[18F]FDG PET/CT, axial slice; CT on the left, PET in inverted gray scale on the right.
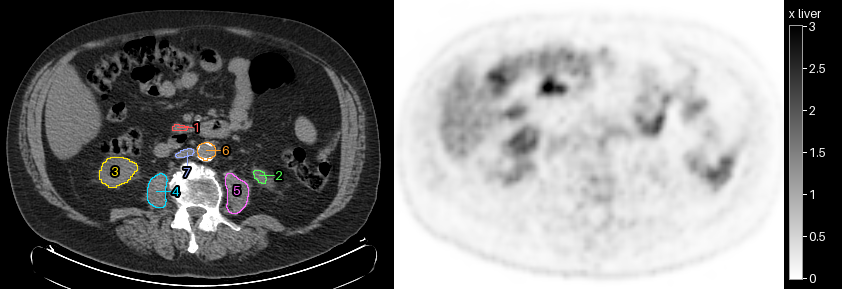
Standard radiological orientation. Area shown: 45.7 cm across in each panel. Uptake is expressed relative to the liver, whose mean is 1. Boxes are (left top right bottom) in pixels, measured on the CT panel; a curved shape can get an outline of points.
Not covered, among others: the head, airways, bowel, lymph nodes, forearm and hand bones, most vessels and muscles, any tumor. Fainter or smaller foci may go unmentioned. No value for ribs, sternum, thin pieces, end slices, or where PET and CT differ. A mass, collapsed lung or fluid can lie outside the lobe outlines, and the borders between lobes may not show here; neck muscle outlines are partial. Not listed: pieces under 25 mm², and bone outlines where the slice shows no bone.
Abdominal level.
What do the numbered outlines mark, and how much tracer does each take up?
1: pancreas
2: left kidney
3: right kidney, mean uptake 1.0 times the liver's
4: right psoas, mean uptake 0.4 times the liver's
5: left psoas, mean uptake 0.3 times the liver's
6: aorta, mean uptake 0.8 times the liver's
7: inferior vena cava
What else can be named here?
Liver: (44 65 100 158); here 1.1 times the whole liver's mean
Left deep back muscles: (200 227 263 258); mean uptake 0.3 times the liver's
Right deep back muscles: (120 221 185 256); mean uptake 0.2 times the liver's
Vertebrae (parts of two levels): (171 168 239 230) and (179 219 189 229) and (200 221 207 230) and (188 237 197 252); mean uptake 0.7 times the liver's
There is increased uptake outside the named organs at (148 78 169 93), (260 117 267 130) and (119 137 126 142) (brightest of these: peak over 3 x liver, where the scale ends). Uptake is also increased at (96 72 111 84) (peak uptake 2.5 times the liver's mean).